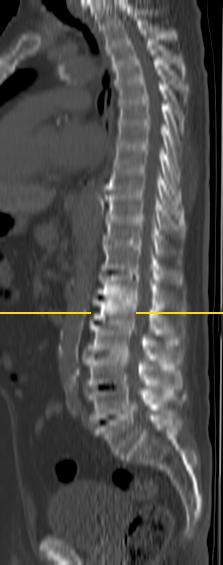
The yellow line on this side view shows where the following axial slice lies.
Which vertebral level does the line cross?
The slice is at L2.
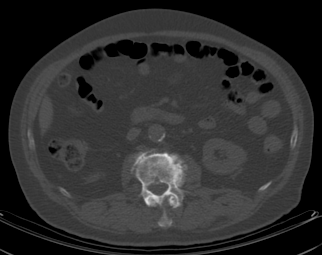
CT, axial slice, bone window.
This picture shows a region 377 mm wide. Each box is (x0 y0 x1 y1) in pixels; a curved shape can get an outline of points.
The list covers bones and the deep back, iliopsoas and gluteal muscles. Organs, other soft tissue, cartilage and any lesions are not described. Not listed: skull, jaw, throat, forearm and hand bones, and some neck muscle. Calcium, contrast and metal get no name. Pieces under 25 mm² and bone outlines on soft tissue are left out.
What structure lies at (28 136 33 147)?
Right 11th rib.
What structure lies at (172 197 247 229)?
Left deep back muscles.
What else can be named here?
Right 12th rib: (59 187 69 196)
Left 11th rib: (291 136 296 147)
Part of L1: (159 214 171 226) and (169 196 174 206) and (149 200 155 205)
Right deep back muscles: (83 203 157 230)
Left 12th rib: (259 182 270 190)
Right psoas: (122 165 129 188)
L2 vertebra: (134 153 187 206)
Left psoas: (186 159 199 184)